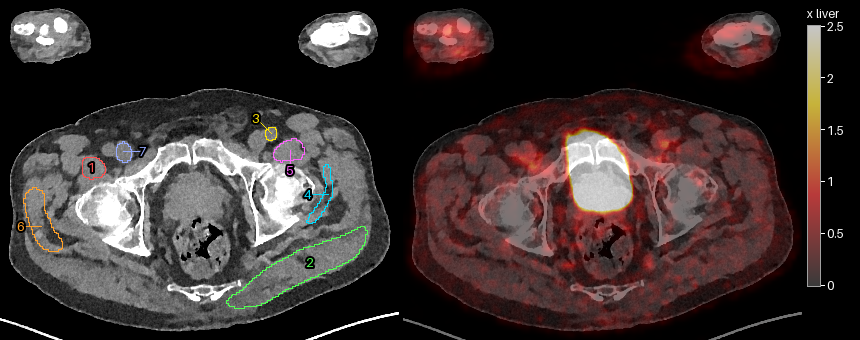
[18F]FDG PET/CT, transverse slice; left: CT; right: fused PET/CT.
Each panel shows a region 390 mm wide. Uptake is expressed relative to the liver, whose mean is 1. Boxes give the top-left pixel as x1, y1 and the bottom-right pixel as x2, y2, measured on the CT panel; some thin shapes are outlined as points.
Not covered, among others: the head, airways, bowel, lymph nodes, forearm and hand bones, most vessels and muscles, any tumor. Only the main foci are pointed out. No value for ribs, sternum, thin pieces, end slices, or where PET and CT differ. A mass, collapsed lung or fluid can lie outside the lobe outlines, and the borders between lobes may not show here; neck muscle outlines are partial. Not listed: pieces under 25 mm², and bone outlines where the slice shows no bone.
Pelvis.
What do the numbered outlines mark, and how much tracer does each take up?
1: right iliopsoas muscle, about 0.2 x liver
2: left gluteus maximus, about 0.2 x liver
3: left femoral artery
4: left gluteus minimus
5: left iliopsoas muscle, about 0.3 x liver
6: right gluteus medius, about 0.3 x liver
7: right femoral vein, about 0.6 x liver
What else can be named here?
Right femoral artery: x1=102 y1=144 x2=115 y2=156
Left femoral vein: x1=248 y1=130 x2=265 y2=151; about 0.8 x liver
Right gluteus maximus: x1=37 y1=252 x2=178 y2=311; about 0.2 x liver
Left gluteus medius: x1=323 y1=183 x2=356 y2=232; about 0.2 x liver
Right gluteus minimus: outline 55,204 58,204 58,216 63,226 84,233 98,245 91,245 54,229 51,215
Left pelvic bone: outline 202,138 219,141 243,160 270,164 272,169 253,181 253,194 269,209 292,212 298,220 278,236 254,245 256,221 245,186 241,180 225,174 207,160 194,162 192,144; about 0.2 x liver
Right pelvic bone: outline 171,143 185,144 188,159 172,163 164,177 145,190 142,240 148,250 147,256 129,253 103,242 109,232 121,229 136,209 136,195 129,192 129,197 114,181 135,175 157,156 160,147; about 0.2 x liver
Sacrum: x1=168 y1=280 x2=241 y2=300; about 0.2 x liver
Left femur: x1=261 y1=163 x2=315 y2=216; about 0.2 x liver
Right femur: x1=74 y1=183 x2=131 y2=236; about 0.1 x liver
There is also increased uptake at x1=164 y1=131 x2=228 y2=211 (peak above the display maximum of 2.5 x liver).